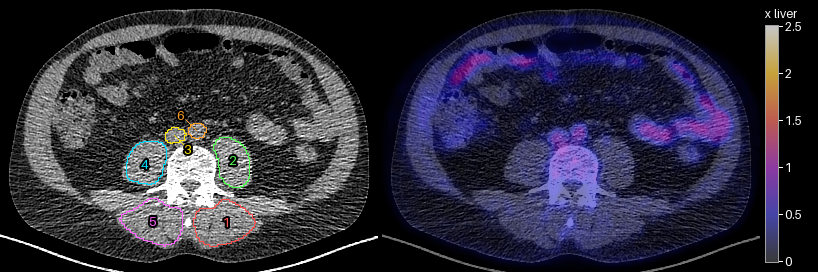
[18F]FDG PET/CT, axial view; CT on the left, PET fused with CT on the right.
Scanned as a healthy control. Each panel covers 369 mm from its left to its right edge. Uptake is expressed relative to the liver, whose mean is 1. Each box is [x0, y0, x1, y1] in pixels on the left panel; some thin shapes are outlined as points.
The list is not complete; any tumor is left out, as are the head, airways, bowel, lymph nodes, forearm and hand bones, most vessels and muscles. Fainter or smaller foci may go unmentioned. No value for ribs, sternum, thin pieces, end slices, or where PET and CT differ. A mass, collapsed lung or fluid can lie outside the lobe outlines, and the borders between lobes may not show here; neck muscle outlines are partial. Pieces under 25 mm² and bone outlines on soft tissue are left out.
Abdomen.
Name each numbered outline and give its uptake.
1: left deep back muscles, mean uptake 0.2 times the liver's
2: left psoas, mean uptake 0.2 times the liver's
3: inferior vena cava, mean uptake 0.7 times the liver's
4: right psoas, mean uptake 0.2 times the liver's
5: right deep back muscles, mean uptake 0.2 times the liver's
6: aorta, mean uptake 0.8 times the liver's
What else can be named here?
Vertebrae (parts of two levels): [147, 145, 232, 206] and [178, 198, 183, 203] and [196, 198, 205, 204]; mean uptake 0.6 times the liver's